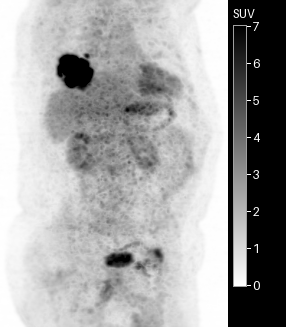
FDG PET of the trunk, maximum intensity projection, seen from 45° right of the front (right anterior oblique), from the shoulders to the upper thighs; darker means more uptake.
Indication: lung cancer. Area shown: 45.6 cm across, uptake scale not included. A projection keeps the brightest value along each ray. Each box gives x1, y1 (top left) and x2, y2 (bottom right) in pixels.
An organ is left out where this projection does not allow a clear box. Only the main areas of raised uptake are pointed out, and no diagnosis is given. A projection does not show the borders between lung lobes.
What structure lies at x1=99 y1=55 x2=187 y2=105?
Heart, peak SUV 5.8 in this picture.
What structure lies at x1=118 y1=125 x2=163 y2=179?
Left kidney, peak SUV 5.1 in this picture.
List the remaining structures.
Urinary bladder: x1=101 y1=251 x2=136 y2=276; peak above SUV 7, the top of the scale
Liver: x1=41 y1=68 x2=165 y2=144; projected value about SUV 3.3
Right kidney: x1=64 y1=124 x2=100 y2=177; peak SUV 6.2 in this picture
Increased uptake in the chest, right of the midline covers x1=55 y1=52 x2=95 y2=92 (peak above SUV 7, the top of the scale). There is a focus of increased uptake over the left femur (peak SUV 5.6 in this picture), at x1=134 y1=262 x2=144 y2=270.
Further increased uptake at x1=104 y1=283 x2=111 y2=293 (peak SUV 4.5 in this picture) lies outside the named organs, though on this projection it may overlap them. There is also increased uptake at x1=151 y1=248 x2=163 y2=262 on this projection (peak SUV 6.2 in this picture).